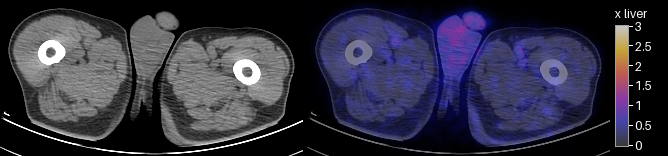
PET/CT with FDG, axial slice; CT on the left, PET fused with CT on the right.
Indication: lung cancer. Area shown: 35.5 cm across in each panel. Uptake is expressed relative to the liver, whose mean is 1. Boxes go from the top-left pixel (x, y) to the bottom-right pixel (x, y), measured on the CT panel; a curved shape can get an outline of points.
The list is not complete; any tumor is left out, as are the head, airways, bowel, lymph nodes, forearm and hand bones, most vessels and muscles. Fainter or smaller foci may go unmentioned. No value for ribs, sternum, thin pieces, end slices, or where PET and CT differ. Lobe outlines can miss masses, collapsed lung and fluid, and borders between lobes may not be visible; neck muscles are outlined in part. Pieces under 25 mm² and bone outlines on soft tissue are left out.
Level of the upper thighs, below the pelvic bones.
Left gluteus maximus (199, 98) to (250, 128): mean uptake 0.3 times the liver's. The right gluteus maximus is at (48, 99) to (58, 113). Left femur (233, 59) to (260, 84): mean uptake 0.3 times the liver's. The right femur is at (38, 40) to (64, 65), mean uptake 0.2 times the liver's.